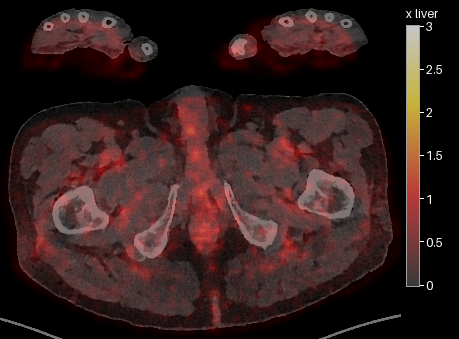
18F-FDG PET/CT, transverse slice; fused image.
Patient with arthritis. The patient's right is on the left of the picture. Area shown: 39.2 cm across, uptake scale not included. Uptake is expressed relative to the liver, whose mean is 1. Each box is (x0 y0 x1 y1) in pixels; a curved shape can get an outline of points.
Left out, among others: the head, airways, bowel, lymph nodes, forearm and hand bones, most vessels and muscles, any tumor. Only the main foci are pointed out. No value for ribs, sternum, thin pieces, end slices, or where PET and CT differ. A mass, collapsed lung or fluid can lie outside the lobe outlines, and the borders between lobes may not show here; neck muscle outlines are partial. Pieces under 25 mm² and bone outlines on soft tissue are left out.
The slice passes through the pelvis.
Left gluteus maximus (230 225 365 302): about 0.3 x liver. Right gluteus maximus (41 243 195 313): about 0.2 x liver. Left ischiopubic ramus and ischium, outline 223,180 228,183 241,209 258,219 277,223 269,247 258,247 244,236 227,204 221,185, about 0.3 x liver. The right ischiopubic ramus and ischium are at outline 175,183 178,183 178,190 165,245 155,258 144,258 133,244 133,237 149,228 164,213 170,188, about 0.3 x liver. The left femur is at (297 168 353 218), about 0.2 x liver. Right femur (53 185 107 233): about 0.3 x liver.